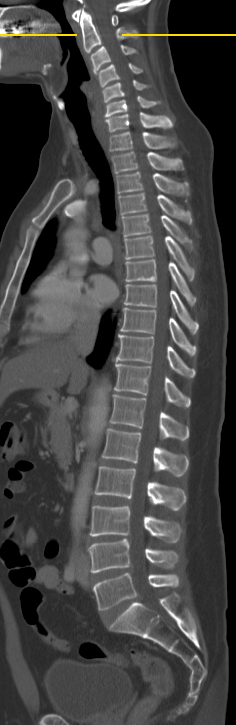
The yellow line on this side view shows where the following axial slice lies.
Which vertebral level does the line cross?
The line runs through the body of C2.
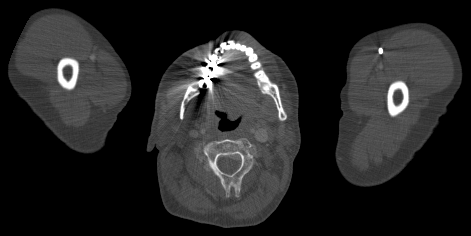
Axial CT, bone window.
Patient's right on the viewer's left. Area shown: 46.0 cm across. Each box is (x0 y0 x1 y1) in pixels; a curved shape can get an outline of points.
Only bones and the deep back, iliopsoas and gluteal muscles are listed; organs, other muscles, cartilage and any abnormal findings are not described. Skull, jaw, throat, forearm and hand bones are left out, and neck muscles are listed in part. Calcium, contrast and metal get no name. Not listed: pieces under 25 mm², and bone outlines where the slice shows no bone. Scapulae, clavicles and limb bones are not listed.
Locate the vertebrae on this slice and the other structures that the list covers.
C2 vertebra: (205 139 256 196)